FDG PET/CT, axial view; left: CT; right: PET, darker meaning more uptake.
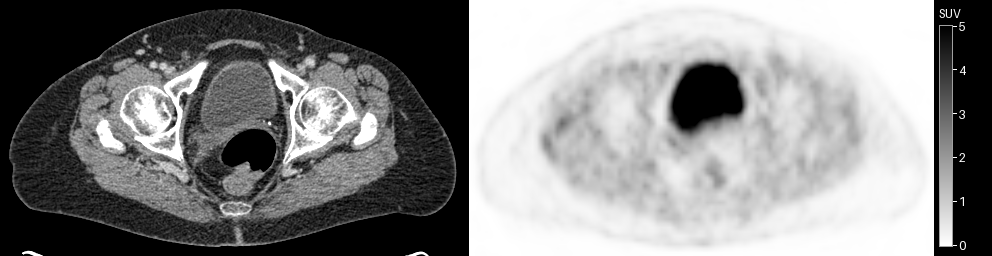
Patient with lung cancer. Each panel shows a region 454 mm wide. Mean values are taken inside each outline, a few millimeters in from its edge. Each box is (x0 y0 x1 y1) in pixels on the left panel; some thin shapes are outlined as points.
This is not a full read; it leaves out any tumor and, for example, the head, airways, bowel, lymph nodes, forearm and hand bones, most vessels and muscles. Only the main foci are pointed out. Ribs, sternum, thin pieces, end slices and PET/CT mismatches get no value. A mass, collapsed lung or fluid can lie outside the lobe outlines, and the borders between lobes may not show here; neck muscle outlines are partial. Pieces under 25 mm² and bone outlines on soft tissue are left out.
Pelvis.
Urinary bladder, (201 61 276 132), peak above SUV 5, the top of the scale. Left femoral artery at (305 58 314 66). Right femoral artery: (150 61 157 67). Left femoral vein at (298 62 304 71). The right femoral vein is at (161 64 173 72). The left gluteus maximus is at (259 141 394 217), SUVmean 1.1. Right gluteus maximus (79 145 210 221): SUVmean 1.2. The right gluteus medius is at (79 108 101 144), SUVmean 1.8. Left iliopsoas, (313 62 344 84), SUVmean 1.2. Right iliopsoas (121 65 157 81): SUVmean 1.2. The left hip bone around the acetabulum is at outline 270,59 306,82 306,95 301,96 301,103 298,102 301,118 308,127 330,136 326,143 296,155 287,163 284,158 291,143 290,107 293,99 276,84 268,66, SUVmean 1.3. Right hip bone around the acetabulum, outline 202,61 206,61 207,64 198,79 197,86 193,88 192,92 181,99 181,118 180,126 178,127 178,143 180,144 181,155 183,158 178,160 170,155 153,151 145,146 141,141 137,140 137,136 147,136 151,132 157,132 160,130 167,121 168,113 173,111 173,101 169,95 167,97 161,90 164,93 164,85 167,82 178,76 184,75, SUVmean 1.1. Coccyx or lowest sacrum: (222 202 246 215). Left femur (300 86 377 145): SUVmean 0.8. Right femur (118 85 170 135) and (96 120 122 149): SUVmean 0.6.